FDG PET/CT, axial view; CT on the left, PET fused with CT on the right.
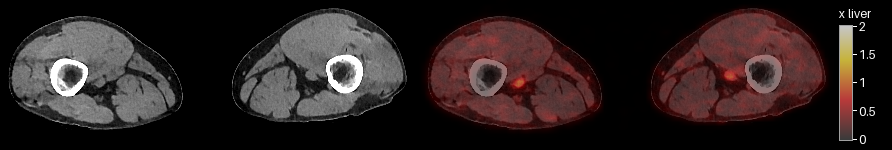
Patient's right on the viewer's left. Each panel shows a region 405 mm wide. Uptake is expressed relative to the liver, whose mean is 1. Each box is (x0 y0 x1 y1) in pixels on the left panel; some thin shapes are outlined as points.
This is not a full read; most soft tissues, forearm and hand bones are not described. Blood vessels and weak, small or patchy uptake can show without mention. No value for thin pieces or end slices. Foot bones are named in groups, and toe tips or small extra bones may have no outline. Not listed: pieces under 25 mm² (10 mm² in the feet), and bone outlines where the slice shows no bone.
Thigh level.
The left femur is at (327 53 362 92), mean uptake 0.1 times the liver's. Right femur, (50 58 87 95), mean uptake 0.1 times the liver's.